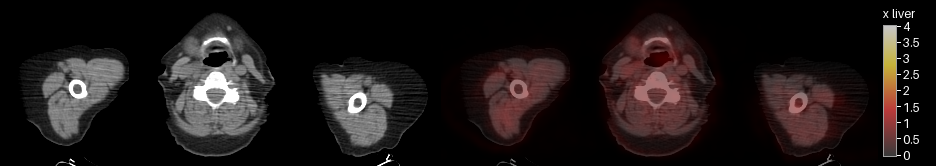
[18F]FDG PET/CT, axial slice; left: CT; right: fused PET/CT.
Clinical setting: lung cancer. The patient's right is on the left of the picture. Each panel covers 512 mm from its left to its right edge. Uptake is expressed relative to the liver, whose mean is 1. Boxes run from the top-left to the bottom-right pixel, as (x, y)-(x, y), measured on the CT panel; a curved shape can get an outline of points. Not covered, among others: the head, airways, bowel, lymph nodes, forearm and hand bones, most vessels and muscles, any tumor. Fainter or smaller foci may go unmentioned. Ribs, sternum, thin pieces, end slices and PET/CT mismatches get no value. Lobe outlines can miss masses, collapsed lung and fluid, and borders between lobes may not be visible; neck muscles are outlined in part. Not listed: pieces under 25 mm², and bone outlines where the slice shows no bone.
The slice passes through the middle of the neck.
The left paraspinal muscles (part) are at (221, 110)-(234, 124). Right paraspinal muscles (part) at (193, 115)-(203, 122). The left humerus is at (348, 93)-(366, 113), about 0.6 x liver. Right humerus (69, 79)-(86, 98): about 0.5 x liver. The cervical vertebrae (parts of two levels) are at (209, 72)-(223, 78) and (194, 78)-(238, 108).